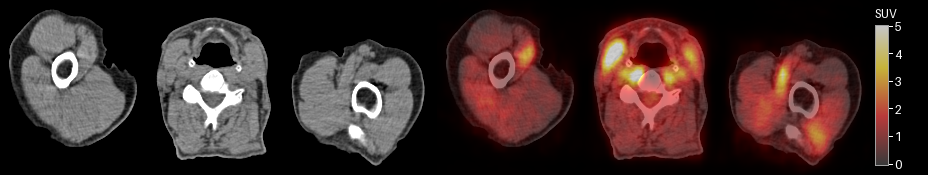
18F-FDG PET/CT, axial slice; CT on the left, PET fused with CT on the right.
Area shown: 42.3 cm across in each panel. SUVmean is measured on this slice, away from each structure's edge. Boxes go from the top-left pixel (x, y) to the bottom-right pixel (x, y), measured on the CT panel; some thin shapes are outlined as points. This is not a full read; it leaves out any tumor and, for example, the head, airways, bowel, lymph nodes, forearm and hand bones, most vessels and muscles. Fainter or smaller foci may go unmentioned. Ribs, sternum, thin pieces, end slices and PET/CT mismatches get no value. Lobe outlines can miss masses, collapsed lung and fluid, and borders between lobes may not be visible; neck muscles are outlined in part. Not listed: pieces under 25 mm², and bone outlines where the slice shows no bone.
Level of the middle cervical spine.
On this slice:
Left humerus: (352, 81) to (381, 118); SUVmean 0.5
Right humerus: (52, 52) to (77, 88); SUVmean 0.8
Left scapula: (349, 125) to (364, 141)
Cervical vertebrae (parts of two levels): (201, 70) to (223, 91) and outline (189, 84) (210, 109) (219, 106) (226, 97) (227, 93) (220, 91) (224, 84) (227, 92) (243, 91) (240, 102) (230, 103) (217, 113) (216, 128) (213, 128) (211, 122) (206, 125) (206, 110) (199, 103) (184, 98) (184, 89); SUVmean 1.3
Focal uptake in the middle of the neck, right of the midline, in front of the spine, at (165, 38) to (188, 72): peak above SUV 5, the top of the scale. There is a focus of increased uptake in the middle of the neck, right of the midline, next to the spine (peak above SUV 5, the top of the scale), at (182, 66) to (206, 85). Focal uptake in the left arm or shoulder, at (340, 67) to (350, 92): peak SUV 4.6 in this picture. A focus of increased uptake lies in the middle of the neck, left of the midline, beside the spine, at (227, 68) to (247, 85); peak SUV 4.2 in this picture. A focus of increased uptake lies in the middle of the neck, far left of the midline, at (248, 49) to (258, 64); peak SUV 3.6 in this picture. There is a focus of increased uptake in the right arm or shoulder (peak SUV 3.3 in this picture), at (83, 47) to (94, 62).